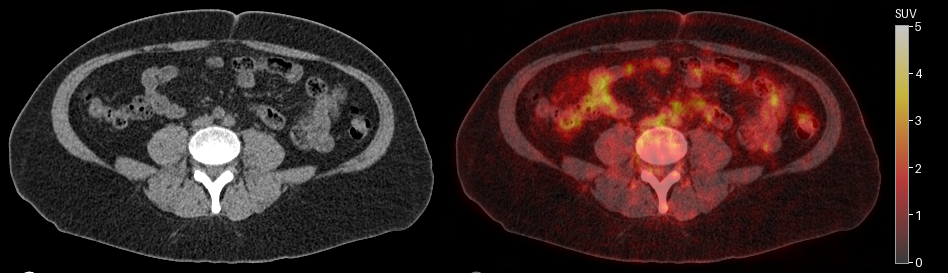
PET/CT with FDG, transverse slice; CT on the left, PET fused with CT on the right.
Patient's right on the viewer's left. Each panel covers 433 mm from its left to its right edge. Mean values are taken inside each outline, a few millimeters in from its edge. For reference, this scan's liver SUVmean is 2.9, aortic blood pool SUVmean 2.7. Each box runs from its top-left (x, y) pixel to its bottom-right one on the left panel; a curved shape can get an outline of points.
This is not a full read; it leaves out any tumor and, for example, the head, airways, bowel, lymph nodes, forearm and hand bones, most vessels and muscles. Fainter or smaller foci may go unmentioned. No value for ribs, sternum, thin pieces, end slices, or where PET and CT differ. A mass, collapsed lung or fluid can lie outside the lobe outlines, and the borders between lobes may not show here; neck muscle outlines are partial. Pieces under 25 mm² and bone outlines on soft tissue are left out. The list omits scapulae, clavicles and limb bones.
Abdominal level.
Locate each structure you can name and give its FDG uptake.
On this slice:
- Left iliac artery: (224, 115) to (234, 125)
- Right iliac artery: (212, 107) to (223, 119)
- Inferior vena cava: (203, 117) to (209, 123)
- Left deep back muscles: (223, 174) to (280, 219); SUVmean about 0.9
- Right deep back muscles: (149, 175) to (208, 216); SUVmean about 0.9
- Left psoas: (243, 129) to (282, 166); SUVmean about 1.1
- Right psoas: (150, 126) to (186, 163); SUVmean about 1.3
- Vertebra: (189, 127) to (240, 163) and outline (195, 172) (205, 175) (212, 183) (226, 172) (232, 175) (232, 179) (220, 189) (217, 198) (219, 211) (213, 211) (209, 189) (200, 180) (195, 179); SUVmean about 2.1